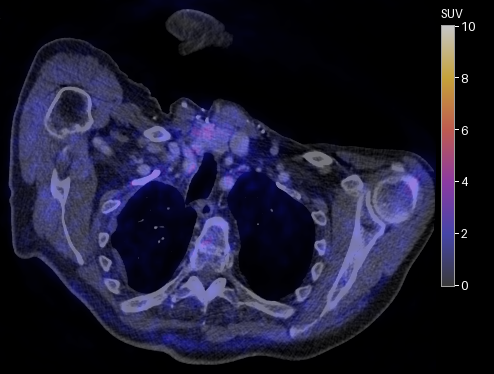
18F-FDG PET/CT, transverse slice; fused image.
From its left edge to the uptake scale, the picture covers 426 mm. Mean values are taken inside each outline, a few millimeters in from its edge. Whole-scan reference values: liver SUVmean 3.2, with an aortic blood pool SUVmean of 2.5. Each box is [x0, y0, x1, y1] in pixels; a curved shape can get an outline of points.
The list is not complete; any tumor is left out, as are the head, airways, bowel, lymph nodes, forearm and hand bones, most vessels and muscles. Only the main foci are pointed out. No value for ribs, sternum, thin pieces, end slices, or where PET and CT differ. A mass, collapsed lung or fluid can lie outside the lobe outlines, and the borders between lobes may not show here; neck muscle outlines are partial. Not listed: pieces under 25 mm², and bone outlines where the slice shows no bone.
Thoracic level.
[{"structure": "left lower lobe", "location": "[241, 267, 300, 298]", "uptake": "SUVmean 0.1, well below the liver"}, {"structure": "left upper lobe", "location": "[228, 173, 314, 278]", "uptake": "SUVmean 0.5, well below the liver"}, {"structure": "right upper lobe", "location": "[113, 181, 195, 291]", "uptake": "SUVmean 0.5, well below the liver"}, {"structure": "left deep back muscles", "location": "[210, 301, 243, 329]", "uptake": "SUVmean 0.7"}, {"structure": "right deep back muscles", "location": "[165, 299, 198, 323]", "uptake": "SUVmean 0.8"}, {"structure": "left clavicle", "location": "[303, 151, 332, 166]", "uptake": "SUVmean 0.2"}, {"structure": "right clavicle", "location": "[144, 128, 170, 141]"}, {"structure": "left humerus", "location": "[372, 171, 419, 223]", "uptake": "SUVmean 1.4"}, {"structure": "right humerus", "location": "[43, 87, 93, 138]", "uptake": "SUVmean 0.6"}, {"structure": "left scapula", "location": "outline 351,175 357,175 371,190 373,210 387,223 358,267 346,295 321,317 319,324 315,322 311,330 294,336 293,326 298,329 306,325 307,317 313,322 317,307 323,311 325,297 348,251 355,225 355,203 344,190 342,181 and [392, 165, 405, 172]", "uptake": "SUVmean 1.1"}, {"structure": "right scapula", "location": "outline 55,170 61,179 69,177 63,219 82,262 78,261 68,243 60,208 52,197 51,182", "uptake": "SUVmean 1.1"}, {"structure": "vertebrae (parts of three levels)", "location": "[196, 219, 229, 252] and [190, 247, 224, 271] and [172, 276, 240, 306]", "uptake": "SUVmean 1.6"}, {"structure": "right ribs", "location": "[133, 170, 158, 184] and [102, 201, 120, 212] and [99, 233, 107, 246] and [99, 256, 111, 271] and outline 181,275 178,284 158,303 137,311 122,309 125,301 155,292 and [105, 279, 118, 292]"}, {"structure": "left ribs", "location": "[276, 182, 300, 198] and [312, 212, 324, 224] and [315, 239, 324, 254] and [312, 262, 321, 280] and [295, 285, 309, 300] and [237, 287, 292, 317]"}]